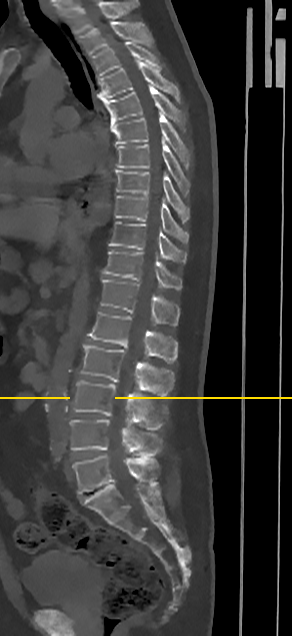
The yellow line on this side view shows where the following axial slice lies.
The line runs through the body of L3.
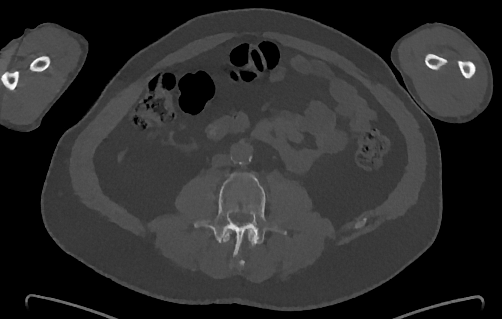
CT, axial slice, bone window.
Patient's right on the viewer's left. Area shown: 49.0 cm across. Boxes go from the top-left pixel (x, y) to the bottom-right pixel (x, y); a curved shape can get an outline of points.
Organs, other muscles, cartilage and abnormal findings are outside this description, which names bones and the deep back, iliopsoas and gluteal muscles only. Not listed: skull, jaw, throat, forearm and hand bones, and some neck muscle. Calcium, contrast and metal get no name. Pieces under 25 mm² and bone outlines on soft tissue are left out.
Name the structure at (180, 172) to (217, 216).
Right psoas muscle.
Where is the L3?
Outline (233, 173) (248, 173) (258, 180) (264, 193) (264, 218) (286, 231) (284, 235) (267, 230) (263, 241) (255, 242) (253, 230) (245, 229) (235, 258) (234, 230) (226, 230) (218, 239) (211, 227) (195, 227) (196, 222) (216, 218) (219, 190).
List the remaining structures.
Left rib 12: (355, 218) to (365, 227)
Left paraspinal muscles: (246, 232) to (319, 279)
Left psoas muscle: (268, 172) to (308, 222)
Part of L2: (249, 231) to (254, 241) and (224, 233) to (229, 241)
Right paraspinal muscles: (161, 231) to (231, 276)